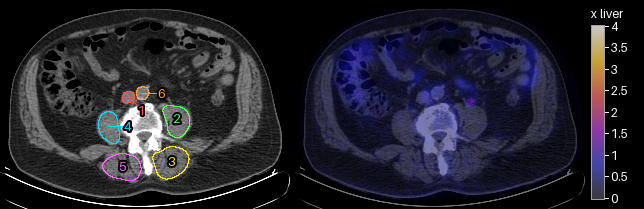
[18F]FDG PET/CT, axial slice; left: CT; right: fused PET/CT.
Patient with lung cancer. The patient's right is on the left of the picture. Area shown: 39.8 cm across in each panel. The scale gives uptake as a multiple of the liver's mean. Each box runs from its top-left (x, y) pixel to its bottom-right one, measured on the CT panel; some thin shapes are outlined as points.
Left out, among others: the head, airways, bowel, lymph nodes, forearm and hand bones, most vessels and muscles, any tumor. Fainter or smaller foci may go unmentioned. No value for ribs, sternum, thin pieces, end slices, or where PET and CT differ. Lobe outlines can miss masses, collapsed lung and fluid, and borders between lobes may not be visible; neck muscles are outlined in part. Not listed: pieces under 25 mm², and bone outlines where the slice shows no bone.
Abdominal level.
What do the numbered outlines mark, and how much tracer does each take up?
1: inferior vena cava
2: left psoas, mean uptake 0.2 times the liver's
3: left deep back muscles, mean uptake 0.3 times the liver's
4: right psoas, mean uptake 0.2 times the liver's
5: right deep back muscles, mean uptake 0.3 times the liver's
6: aorta
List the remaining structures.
Liver: (46, 94) to (51, 103)
Vertebrae (parts of two levels): (121, 104) to (172, 152) and (149, 142) to (155, 149) and (133, 144) to (141, 153) and (144, 158) to (151, 174); mean uptake 0.5 times the liver's